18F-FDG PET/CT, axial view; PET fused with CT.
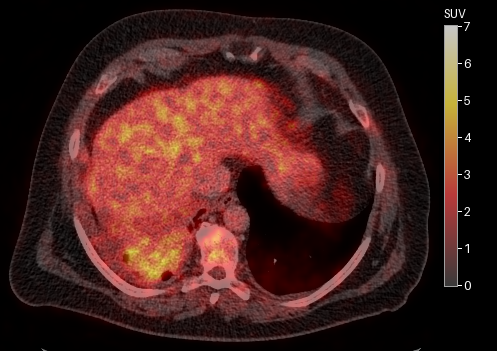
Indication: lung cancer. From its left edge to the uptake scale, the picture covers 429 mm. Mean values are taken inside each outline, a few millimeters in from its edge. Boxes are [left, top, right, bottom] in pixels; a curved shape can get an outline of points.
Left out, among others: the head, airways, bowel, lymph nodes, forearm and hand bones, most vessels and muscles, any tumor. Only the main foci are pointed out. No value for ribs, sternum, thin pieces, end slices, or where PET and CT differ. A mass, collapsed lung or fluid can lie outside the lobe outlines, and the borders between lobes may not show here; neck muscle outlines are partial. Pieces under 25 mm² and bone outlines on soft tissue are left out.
Level of the lung bases and upper abdomen.
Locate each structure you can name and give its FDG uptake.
| Structure | Location | Uptake |
|---|---|---|
| liver | [84, 76, 317, 221] | SUVmean 2.8 |
| left lower lobe | [238, 166, 369, 293] | SUVmean 0.4 |
| spleen | [287, 193, 309, 210] | - |
| aorta | [223, 205, 249, 230] | SUVmean 1.7 |
| inferior vena cava | [192, 165, 229, 196] | SUVmean 1.9 |
| left deep back muscles | [219, 291, 268, 318] | SUVmean 0.9 |
| right deep back muscles | [153, 288, 208, 310] | SUVmean 1.0 |
| vertebrae (parts of two levels) | [182, 227, 249, 300] and [210, 293, 218, 303] | SUVmean 2.7 |
| right ribs | [96, 76, 114, 92] and [70, 130, 78, 156] and outline 73,214 98,258 119,279 130,287 167,290 142,297 115,286 87,253 76,230 | - |
| left ribs | [349, 100, 368, 125] and [376, 163, 383, 190] and outline 369,236 365,252 357,264 328,292 301,306 281,304 305,299 319,291 346,266 | - |